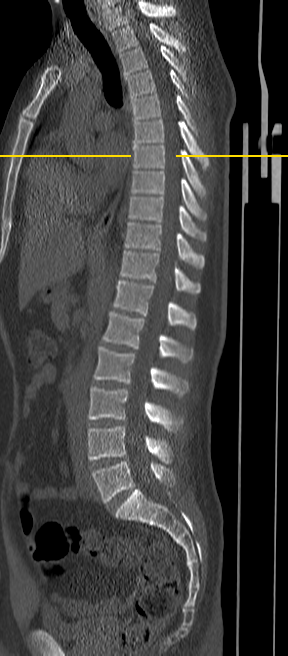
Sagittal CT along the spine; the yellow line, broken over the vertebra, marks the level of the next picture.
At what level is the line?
The slice is at T7.
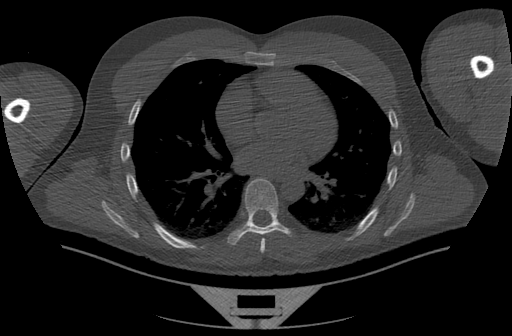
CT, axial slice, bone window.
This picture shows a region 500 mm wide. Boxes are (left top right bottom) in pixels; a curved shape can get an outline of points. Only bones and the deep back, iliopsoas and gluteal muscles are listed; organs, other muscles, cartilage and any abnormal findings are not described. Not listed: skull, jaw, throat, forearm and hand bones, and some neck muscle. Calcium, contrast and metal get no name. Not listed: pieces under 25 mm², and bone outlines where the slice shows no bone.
Part of T6 at (260 238 263 252). T7 vertebra: outline 255,179 265,179 273,185 277,221 287,227 290,234 279,229 263,234 246,231 236,243 229,243 229,235 248,221 244,195. The left 3rd rib is at (338 68 359 83). The left 4th rib is at (389 110 397 127). The left 5th rib is at (394 141 400 155). The left 6th rib is at (388 167 396 189). Left 7th rib at (348 209 377 240). The right 3rd rib is at (174 53 194 66). Right 4th rib at (129 99 140 124). Right 5th rib at (121 144 128 160). Right 6th rib at (126 175 137 198). The right 7th rib is at outline 154,224 160,225 174,238 188,242 189,244 194,245 196,248 194,246 188,246 187,248 177,248 176,246 172,246 168,241 164,240 158,234. The sternum is at (244 51 276 65). Left humerus: (469 54 494 78). Right humerus: (4 98 30 123). Left scapula: (385 194 414 235). Right scapula at outline 103,201 137,233 137,237 131,235 106,214 102,207. Left deep back muscles at (268 235 310 257). The right deep back muscles are at (217 235 259 260).